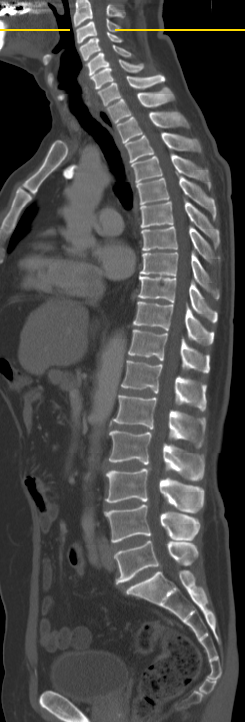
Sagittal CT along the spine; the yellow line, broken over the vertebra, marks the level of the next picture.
The line runs through the body of C3.
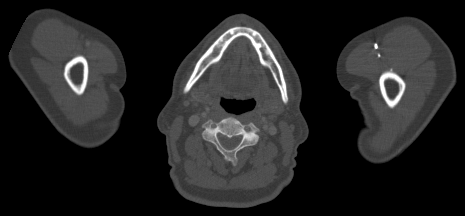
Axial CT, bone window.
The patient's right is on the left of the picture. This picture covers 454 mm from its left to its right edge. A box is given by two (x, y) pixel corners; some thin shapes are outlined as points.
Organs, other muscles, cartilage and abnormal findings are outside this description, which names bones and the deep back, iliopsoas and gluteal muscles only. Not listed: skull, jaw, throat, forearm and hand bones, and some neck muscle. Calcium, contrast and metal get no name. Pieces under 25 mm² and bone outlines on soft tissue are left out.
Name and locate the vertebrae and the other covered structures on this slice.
The C3 vertebra is at (202, 117)-(258, 166). The left humerus is at (379, 68)-(405, 108). The right humerus is at (64, 54)-(88, 95).